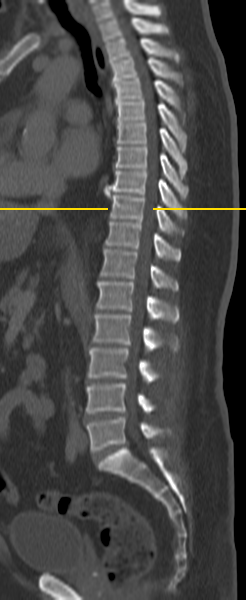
The yellow line on this side view shows where the following axial slice lies.
The slice is at T10.
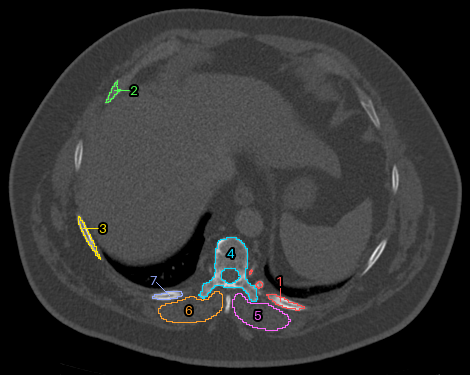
Axial CT, bone window.
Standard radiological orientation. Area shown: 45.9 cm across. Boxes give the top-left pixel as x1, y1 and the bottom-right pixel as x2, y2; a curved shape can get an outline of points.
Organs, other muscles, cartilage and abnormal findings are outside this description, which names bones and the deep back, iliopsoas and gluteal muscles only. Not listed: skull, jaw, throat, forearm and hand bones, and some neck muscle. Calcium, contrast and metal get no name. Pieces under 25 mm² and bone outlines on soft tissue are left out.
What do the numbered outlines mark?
1: left rib 10
2: right rib 7
3: right rib 9
4: T10
5: left paraspinal muscles
6: right paraspinal muscles
7: right rib 10
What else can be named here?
Part of T9: x1=226 y1=294 x2=230 y2=312
Left rib 7: x1=362 y1=97 x2=379 y2=128
Left rib 8: x1=392 y1=166 x2=398 y2=193
Left rib 9: x1=360 y1=240 x2=385 y2=276
Right rib 8: x1=75 y1=142 x2=82 y2=170